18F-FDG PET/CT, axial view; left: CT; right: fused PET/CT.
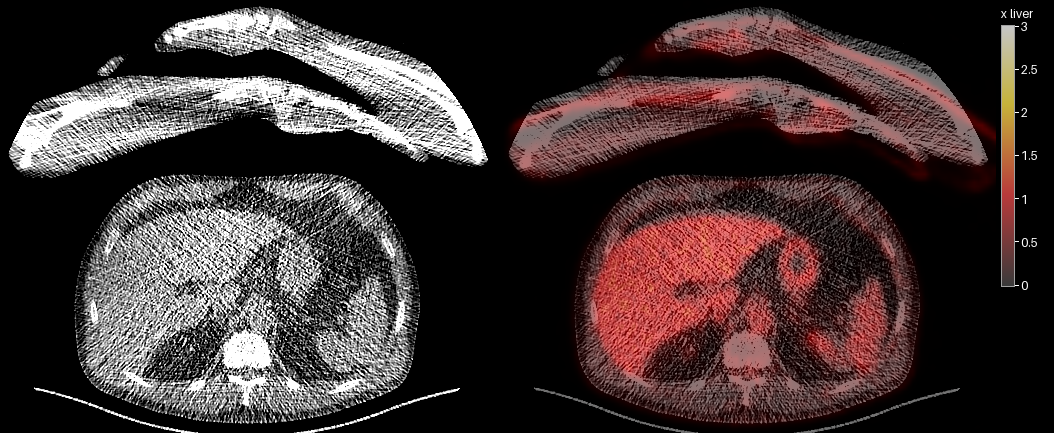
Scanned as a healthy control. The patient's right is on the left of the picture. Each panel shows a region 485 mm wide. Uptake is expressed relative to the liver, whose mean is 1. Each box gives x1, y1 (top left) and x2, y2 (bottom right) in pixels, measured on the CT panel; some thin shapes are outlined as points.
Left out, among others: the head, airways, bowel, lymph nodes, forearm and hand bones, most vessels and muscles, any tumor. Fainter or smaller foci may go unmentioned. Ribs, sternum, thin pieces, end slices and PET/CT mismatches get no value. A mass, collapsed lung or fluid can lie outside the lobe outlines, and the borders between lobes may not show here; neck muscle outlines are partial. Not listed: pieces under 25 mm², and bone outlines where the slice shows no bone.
The slice passes through the abdomen.
| Structure | Location | Uptake |
|---|---|---|
| right adrenal | x1=204 y1=316 x2=222 y2=331 | - |
| liver | x1=98 y1=209 x2=292 y2=366 | mean uptake on this slice 1.0 times the whole liver's mean |
| spleen | x1=312 y1=278 x2=388 y2=371 | about 0.7 x liver |
| stomach with its contents | x1=276 y1=235 x2=320 y2=308 | about 0.7 x liver |
| aorta | x1=247 y1=307 x2=274 y2=331 | about 0.8 x liver |
| IVC | x1=212 y1=301 x2=232 y2=314 | - |
| left paraspinal muscles | x1=252 y1=382 x2=310 y2=409 | about 0.2 x liver |
| right paraspinal muscles | x1=179 y1=381 x2=241 y2=409 | about 0.2 x liver |
| left humerus | x1=467 y1=132 x2=482 y2=161 | - |
| right humerus | x1=18 y1=136 x2=41 y2=167 | about 0.3 x liver |
| vertebra | x1=225 y1=333 x2=268 y2=367 and outline 229,376 239,376 242,381 246,382 257,378 264,378 265,381 261,384 255,383 250,387 247,399 248,404 245,404 243,403 245,388 236,381 229,381 | - |
| right ribs | x1=106 y1=241 x2=111 y2=250 and x1=91 y1=301 x2=96 y2=320 and x1=125 y1=370 x2=148 y2=386 and x1=189 y1=380 x2=204 y2=389 | - |
| left ribs | x1=383 y1=239 x2=393 y2=255 and x1=397 y1=301 x2=404 y2=326 and x1=329 y1=379 x2=358 y2=392 and x1=286 y1=379 x2=298 y2=389 | - |